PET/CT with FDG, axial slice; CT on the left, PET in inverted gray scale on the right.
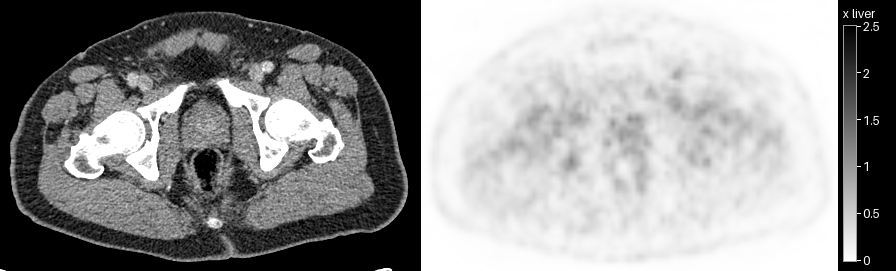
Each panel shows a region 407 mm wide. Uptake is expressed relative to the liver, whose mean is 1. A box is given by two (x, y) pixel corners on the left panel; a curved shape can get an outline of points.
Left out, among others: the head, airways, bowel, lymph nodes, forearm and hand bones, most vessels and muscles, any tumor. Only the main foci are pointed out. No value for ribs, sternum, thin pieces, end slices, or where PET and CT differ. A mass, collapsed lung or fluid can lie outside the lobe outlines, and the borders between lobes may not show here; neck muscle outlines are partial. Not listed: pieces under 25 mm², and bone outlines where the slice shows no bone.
Pelvis.
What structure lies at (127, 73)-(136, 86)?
Right femoral artery.
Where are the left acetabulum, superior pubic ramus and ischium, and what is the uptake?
Outline (217, 79) (226, 79) (239, 90) (269, 99) (259, 113) (259, 129) (268, 136) (270, 133) (283, 139) (287, 145) (286, 152) (272, 169) (260, 167) (260, 148) (250, 114) (243, 107) (228, 103) (213, 81); mean uptake 0.6 times the liver's.
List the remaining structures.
Right femur: (65, 111)-(145, 178); mean uptake 0.6 times the liver's
Right acetabulum, superior pubic ramus and ischium: outline (185, 84) (193, 84) (187, 87) (179, 106) (158, 120) (155, 153) (158, 176) (147, 179) (127, 161) (127, 157) (133, 151) (141, 150) (153, 135) (150, 120) (137, 108) (147, 107); mean uptake 0.6 times the liver's
Right iliopsoas: (96, 80)-(124, 110); mean uptake 0.4 times the liver's
Left iliopsoas: (277, 65)-(315, 107); mean uptake 0.3 times the liver's
Coccyx or lowest sacrum: (208, 217)-(218, 227)
Right gluteus maximus: (45, 171)-(190, 238); mean uptake 0.3 times the liver's
Urinary bladder: (193, 100)-(220, 111)
Left femoral vein: (248, 64)-(263, 81)
Left gluteus maximus: (242, 153)-(366, 227); mean uptake 0.2 times the liver's
Right femoral vein: (137, 74)-(152, 90)
Left femoral artery: (262, 60)-(273, 72)
Left femur: (265, 99)-(343, 163); mean uptake 0.6 times the liver's